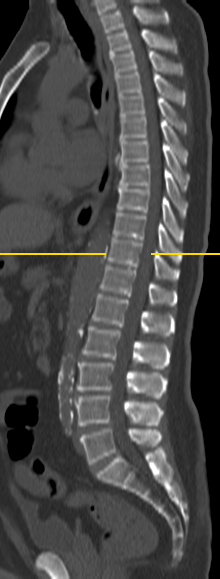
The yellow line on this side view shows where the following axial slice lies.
The line crosses the T11 vertebral body.
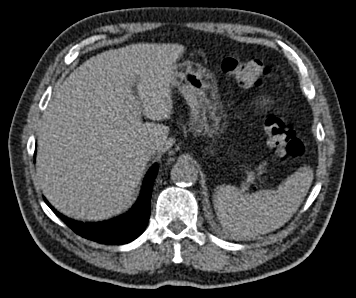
Axial CT, soft-tissue window.
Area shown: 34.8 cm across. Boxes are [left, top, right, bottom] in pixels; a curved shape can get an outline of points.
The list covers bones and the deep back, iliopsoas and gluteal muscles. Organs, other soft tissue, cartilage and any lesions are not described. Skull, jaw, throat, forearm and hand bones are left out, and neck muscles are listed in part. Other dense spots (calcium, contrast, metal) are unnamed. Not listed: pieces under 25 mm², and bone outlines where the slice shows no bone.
The part of T10 is at [173, 244, 181, 261]. T11 vertebra at [150, 187, 204, 243]. Left 8th rib: [306, 84, 314, 97]. Left 9th rib at [316, 122, 323, 138]. Left 10th rib: [304, 182, 320, 209]. The left 11th rib is at [210, 236, 243, 249]. Right 8th rib: [39, 87, 51, 109]. Right 9th rib at [27, 135, 34, 152]. Right 10th rib at [41, 202, 61, 224]. Right 11th rib at outline 153,219 156,223 156,229 149,238 134,248 119,251 118,247 129,244 141,236 149,228. The left deep back muscles are at [182, 242, 243, 269]. The right deep back muscles are at [110, 242, 172, 269].